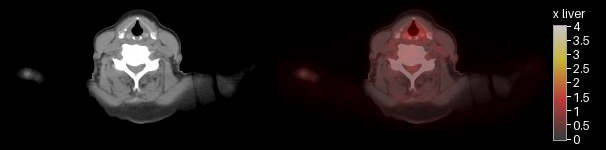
18F-FDG PET/CT, axial slice; left: CT; right: fused PET/CT.
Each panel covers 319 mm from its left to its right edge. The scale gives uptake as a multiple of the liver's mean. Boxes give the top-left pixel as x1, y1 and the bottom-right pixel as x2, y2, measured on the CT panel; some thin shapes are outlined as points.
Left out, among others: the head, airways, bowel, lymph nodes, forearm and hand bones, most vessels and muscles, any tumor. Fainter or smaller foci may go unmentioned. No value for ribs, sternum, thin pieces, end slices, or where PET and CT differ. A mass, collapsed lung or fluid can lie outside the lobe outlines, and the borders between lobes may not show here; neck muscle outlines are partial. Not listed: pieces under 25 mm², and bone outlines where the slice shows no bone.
Middle of the neck.
Left deep back muscles (part) at x1=144 y1=86 x2=152 y2=93. Right deep back muscles (part): x1=117 y1=85 x2=122 y2=90. The cervical vertebrae (parts of two levels) are at x1=125 y1=45 x2=142 y2=56 and outline 123,45 134,57 145,47 150,61 158,59 157,67 146,71 137,80 137,89 134,88 134,79 123,69 117,68 113,60 122,60.